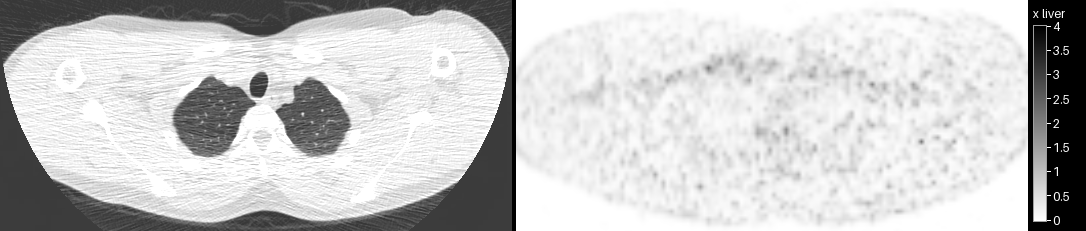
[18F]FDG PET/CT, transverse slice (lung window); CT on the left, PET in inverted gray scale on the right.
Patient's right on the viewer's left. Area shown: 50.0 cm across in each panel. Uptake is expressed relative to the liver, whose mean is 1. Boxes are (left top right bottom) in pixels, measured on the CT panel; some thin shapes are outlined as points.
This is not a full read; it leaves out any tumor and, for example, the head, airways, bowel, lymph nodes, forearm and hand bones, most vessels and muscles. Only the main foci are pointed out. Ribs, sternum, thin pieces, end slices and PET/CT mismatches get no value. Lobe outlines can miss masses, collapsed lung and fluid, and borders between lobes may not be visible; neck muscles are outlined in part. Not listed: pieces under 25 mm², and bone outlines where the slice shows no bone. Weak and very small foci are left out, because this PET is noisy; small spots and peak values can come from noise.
Lower neck and top of the chest.
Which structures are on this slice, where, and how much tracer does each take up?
| Structure | Location | Uptake |
|---|---|---|
| left upper lobe | (278 80 347 154) | mean uptake 0.3 times the liver's |
| right upper lobe | (176 79 254 156) | mean uptake 0.2 times the liver's |
| left deep back muscles | (268 154 299 179) | mean uptake 0.3 times the liver's |
| right deep back muscles | (226 154 259 180) | mean uptake 0.3 times the liver's |
| left clavicle | (291 46 322 62) | mean uptake 0.4 times the liver's |
| right clavicle | (192 42 233 57) | mean uptake 0.3 times the liver's |
| left humerus | (431 47 455 77) | mean uptake 0.3 times the liver's |
| right humerus | (55 59 84 91) | mean uptake 0.2 times the liver's |
| left scapula | outline 422,110 427,111 431,119 413,130 405,149 380,177 373,196 353,201 352,197 365,183 401,150 411,116 | mean uptake 0.4 times the liver's |
| right scapula | outline 92,99 103,108 115,142 142,166 161,177 173,194 155,192 145,174 108,139 104,128 83,117 82,108 | mean uptake 0.3 times the liver's |
| vertebrae (parts of two levels) | (244 104 279 126) and (231 134 256 156) and (266 134 294 156) and (260 157 267 174) | mean uptake 0.4 times the liver's |
| right ribs | (178 80 200 96) and (233 126 245 143) and (164 132 176 148) and (183 160 213 168) | - |
| left ribs | (329 87 347 102) and (278 126 290 143) and (348 130 357 146) and (328 157 350 166) | - |